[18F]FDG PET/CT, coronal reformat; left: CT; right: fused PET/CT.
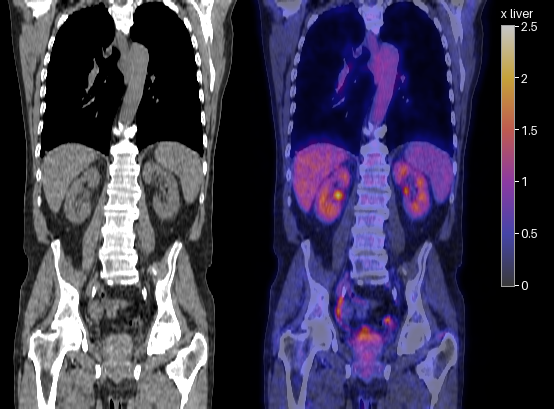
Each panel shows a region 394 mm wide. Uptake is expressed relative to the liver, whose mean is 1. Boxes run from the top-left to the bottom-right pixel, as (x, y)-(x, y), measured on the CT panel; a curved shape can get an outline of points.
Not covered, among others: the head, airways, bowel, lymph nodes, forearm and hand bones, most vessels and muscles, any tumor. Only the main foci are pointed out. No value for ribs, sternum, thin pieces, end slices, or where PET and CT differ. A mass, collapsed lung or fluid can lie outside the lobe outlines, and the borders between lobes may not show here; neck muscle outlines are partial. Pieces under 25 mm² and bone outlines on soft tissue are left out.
The plane lies in the middle of the trunk.
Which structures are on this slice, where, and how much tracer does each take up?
[{"structure": "left kidney", "location": "(143, 162)-(178, 218)", "uptake": "mean uptake 1.2 times the liver's"}, {"structure": "right kidney", "location": "(64, 169)-(99, 224)", "uptake": "mean uptake 1.2 times the liver's"}, {"structure": "liver", "location": "(42, 144)-(95, 211)", "uptake": "here 1.1 times the whole liver's mean"}, {"structure": "left lower lobe", "location": "(137, 66)-(202, 155)", "uptake": "mean uptake 0.2 times the liver's"}, {"structure": "right lower lobe", "location": "(40, 69)-(123, 155)", "uptake": "mean uptake 0.2 times the liver's"}, {"structure": "right middle lobe", "location": "(45, 69)-(88, 99)", "uptake": "mean uptake 0.2 times the liver's"}, {"structure": "left upper lobe", "location": "(130, 3)-(195, 71)", "uptake": "mean uptake 0.2 times the liver's"}, {"structure": "right upper lobe", "location": "(48, 6)-(112, 71)", "uptake": "mean uptake 0.2 times the liver's"}, {"structure": "spleen", "location": "(154, 140)-(202, 202)", "uptake": "mean uptake 0.8 times the liver's"}, {"structure": "aorta", "location": "(119, 44)-(148, 127)", "uptake": "mean uptake 0.8 times the liver's"}, {"structure": "right iliac vein", "location": "(89, 275)-(96, 289)"}, {"structure": "left gluteus medius", "location": "(175, 253)-(203, 330)", "uptake": "mean uptake 0.3 times the liver's"}, {"structure": "right gluteus medius", "location": "(23, 250)-(52, 336)", "uptake": "mean uptake 0.4 times the liver's"}, {"structure": "left gluteus minimus", "location": "outline (174, 300) (177, 303) (189, 330) (183, 330) (179, 318) (177, 317) (176, 309) (174, 308)"}, {"structure": "right gluteus minimus", "location": "outline (54, 284) (57, 284) (59, 290) (58, 308) (49, 327) (45, 327) (44, 330) (37, 330) (38, 325) (44, 321) (48, 314) (53, 299)"}, {"structure": "left psoas", "location": "(138, 194)-(153, 252)", "uptake": "mean uptake 0.3 times the liver's"}, {"structure": "left iliacus", "location": "(157, 256)-(165, 274)"}, {"structure": "right iliopsoas", "location": "outline (102, 190) (104, 190) (104, 205) (101, 209) (100, 243) (96, 250) (93, 264) (84, 272) (84, 280) (81, 286) (75, 289) (74, 286) (64, 280) (59, 259) (61, 256) (66, 256) (75, 269) (83, 271) (83, 240)", "uptake": "mean uptake 0.3 times the liver's"}, {"structure": "left ilium and acetabulum", "location": "(147, 244)-(181, 355)", "uptake": "mean uptake 0.3 times the liver's"}, {"structure": "left inferior pubic (ischiopubic) ramus", "location": "(132, 365)-(140, 380)"}, {"structure": "right ilium and acetabulum", "location": "outline (53, 240) (58, 240) (59, 244) (60, 274) (67, 284) (71, 284) (74, 287) (77, 293) (77, 314) (85, 331) (85, 342) (87, 343) (85, 352) (78, 346) (78, 334) (71, 327) (53, 327) (61, 296) (51, 246)", "uptake": "mean uptake 0.4 times the liver's"}, {"structure": "right inferior pubic (ischiopubic) ramus", "location": "(95, 365)-(100, 377)"}, {"structure": "sacrum", "location": "(120, 278)-(134, 283) and (108, 281)-(112, 283)"}, {"structure": "left femur", "location": "(167, 334)-(206, 408) and (157, 331)-(178, 349)", "uptake": "mean uptake 0.3 times the liver's"}, {"structure": "right femur", "location": "(29, 322)-(81, 408)", "uptake": "mean uptake 0.3 times the liver's"}, {"structure": "right humerus", "location": "(24, 0)-(51, 11)", "uptake": "mean uptake 0.1 times the liver's"}, {"structure": "left scapula", "location": "(189, 0)-(212, 43) and (209, 59)-(214, 90)", "uptake": "mean uptake 0.3 times the liver's"}, {"structure": "right scapula", "location": "(34, 9)-(47, 18)"}, {"structure": "vertebrae (parts of 10 levels)", "location": "(111, 0)-(118, 8) and (113, 6)-(132, 24) and (119, 25)-(129, 33) and (115, 140)-(134, 149) and (113, 153)-(137, 168) and (108, 172)-(138, 189) and (108, 190)-(135, 208) and (102, 212)-(133, 230) and (100, 231)-(134, 252) and (100, 256)-(137, 277)", "uptake": "mean uptake 0.6 times the liver's"}, {"structure": "right ribs", "location": "(58, 16)-(66, 27) and (48, 37)-(54, 49) and (45, 53)-(49, 65) and (42, 69)-(46, 80) and (40, 87)-(45, 96) and (40, 103)-(44, 115) and (38, 122)-(41, 133) and (35, 144)-(39, 155) and (37, 169)-(40, 180) and (38, 197)-(39, 205)"}, {"structure": "left ribs", "location": "(132, 0)-(139, 8) and (164, 0)-(177, 11) and (184, 19)-(190, 30) and (192, 37)-(196, 49) and (195, 53)-(200, 65) and (197, 72)-(201, 83) and (199, 91)-(203, 102) and (201, 112)-(204, 124) and (203, 134)-(206, 146) and (204, 162)-(205, 174) and (200, 194)-(203, 202)"}]
On PET there is increased uptake at (86, 194)-(90, 196), in or next to the right kidney (peak uptake 2.3 times the liver's mean).